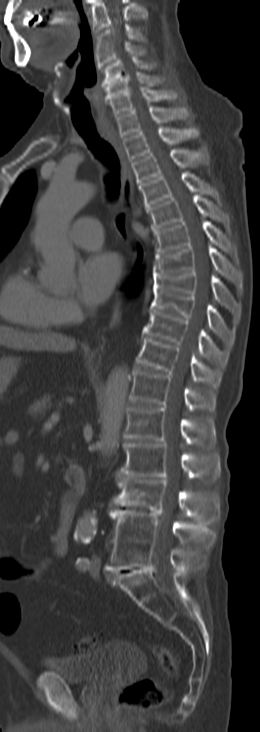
CT, side view through the middle of the spine, bone window.
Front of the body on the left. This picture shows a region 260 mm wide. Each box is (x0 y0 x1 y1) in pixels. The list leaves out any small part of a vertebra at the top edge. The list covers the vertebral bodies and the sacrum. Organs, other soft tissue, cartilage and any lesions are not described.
Vertebral levels from the top down:
- C2: (91 0 109 32) (cut by the top edge)
- C3: (98 33 112 45)
- C4: (97 46 112 62)
- C5: (101 63 123 80)
- C6: (105 78 126 95)
- C7: (110 93 131 112)
- T1: (118 114 139 134)
- T2: (124 135 148 158)
- T3: (133 157 159 179)
- T4: (141 179 168 203)
- T5: (150 201 181 227)
- T6: (157 225 190 251)
- T7: (157 249 193 272)
- T8: (154 275 195 293)
- T9: (152 289 194 315)
- T10: (147 313 187 341)
- T11: (138 340 178 371)
- T12: (130 372 168 401)
- L1: (126 408 164 437)
- L2: (124 444 165 476)
- L3: (117 480 164 511)
- L4: (115 510 156 542)
- L5: (110 540 151 569)
- Sacrum and coccyx: (112 564 209 719)